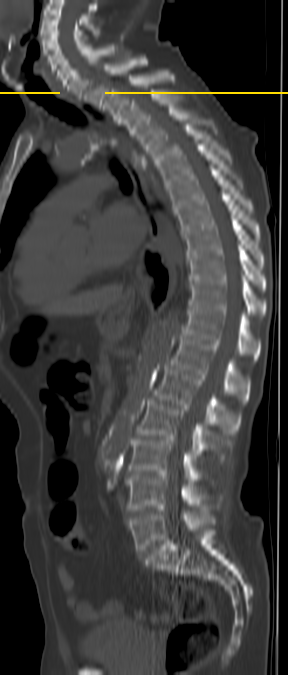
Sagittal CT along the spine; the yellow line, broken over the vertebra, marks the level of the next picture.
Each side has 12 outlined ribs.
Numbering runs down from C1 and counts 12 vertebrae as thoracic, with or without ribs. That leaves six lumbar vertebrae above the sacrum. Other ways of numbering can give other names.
Level: T1.
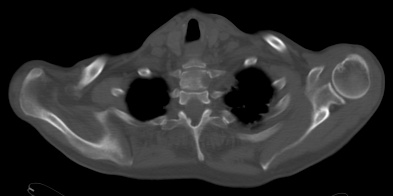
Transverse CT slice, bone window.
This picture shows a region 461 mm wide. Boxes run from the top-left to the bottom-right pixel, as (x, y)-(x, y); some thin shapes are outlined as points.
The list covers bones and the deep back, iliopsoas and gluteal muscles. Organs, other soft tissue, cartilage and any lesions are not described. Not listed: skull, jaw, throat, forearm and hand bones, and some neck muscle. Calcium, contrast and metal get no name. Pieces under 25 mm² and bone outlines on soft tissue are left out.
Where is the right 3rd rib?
At (145, 117)-(167, 125) and (118, 111)-(137, 125).
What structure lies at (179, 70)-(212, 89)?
T1 vertebra.
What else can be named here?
Part of T2: (179, 91)-(209, 104)
Right 1st rib: (138, 68)-(150, 76)
Left 4th rib: (244, 129)-(272, 140)
Right scapula: outline (33, 69) (41, 70) (45, 80) (36, 94) (42, 105) (49, 108) (74, 133) (91, 142) (102, 138) (102, 125) (96, 115) (106, 117) (118, 135) (129, 163) (121, 163) (108, 157) (89, 157) (74, 147) (53, 125) (26, 113) (20, 95) (23, 82)
Left 1st rib: (244, 57)-(256, 66) and (212, 71)-(221, 76)
Left 2nd rib: (273, 79)-(284, 89) and (211, 92)-(221, 97)
Part of T3: outline (206, 110) (210, 111) (210, 117) (221, 118) (226, 126) (207, 122) (202, 127) (197, 138) (203, 157) (201, 160) (198, 158) (195, 134) (185, 122) (170, 129) (161, 127) (167, 120) (178, 119) (180, 112) (192, 126) (196, 126)
Left humerus: (331, 55)-(370, 98)
Right deep back muscles: (160, 127)-(191, 154)
Right clavicle: (70, 60)-(103, 90)
Left deep back muscles: (202, 126)-(229, 153)
Left scapula: outline (321, 66) (320, 79) (323, 82) (330, 81) (344, 101) (332, 104) (329, 107) (330, 115) (303, 138) (299, 145) (283, 152) (277, 159) (273, 158) (264, 168) (262, 164) (269, 155) (293, 142) (305, 130) (310, 119) (310, 102) (305, 94) (306, 80) (313, 68)
Part of C7: (183, 58)-(205, 68)
Left clavicle: (266, 36)-(287, 53)
Right 2nd rib: (112, 89)-(123, 96) and (171, 89)-(178, 97)
Left 3rd rib: (269, 96)-(288, 117) and (222, 111)-(233, 121)